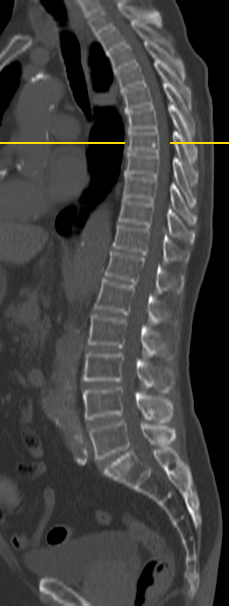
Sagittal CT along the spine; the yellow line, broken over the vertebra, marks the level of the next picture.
The slice is at T7.
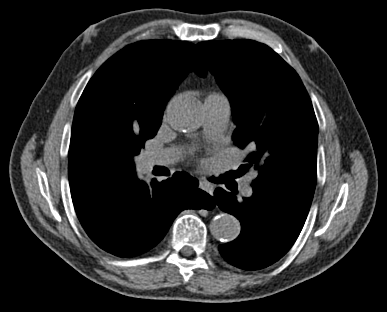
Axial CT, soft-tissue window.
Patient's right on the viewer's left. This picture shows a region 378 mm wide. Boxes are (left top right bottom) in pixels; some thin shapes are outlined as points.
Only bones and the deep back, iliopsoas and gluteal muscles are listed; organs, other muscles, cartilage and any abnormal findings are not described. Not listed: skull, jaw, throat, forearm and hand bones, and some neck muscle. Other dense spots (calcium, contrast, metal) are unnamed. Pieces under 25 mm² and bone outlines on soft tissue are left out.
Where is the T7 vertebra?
At (172 215 205 254) and (167 255 208 270).
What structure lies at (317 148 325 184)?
Left 6th rib.
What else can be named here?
Left 5th rib: (312 94 325 129)
Right scapula: outline 37,170 44,173 46,177 50,199 60,218 59,220 53,215 48,201 40,190
Left deep back muscles: (190 271 233 290)
Right deep back muscles: (134 265 180 284)
Right 6th rib: (60 125 69 155)
Sternum: (182 24 219 40)
Right 8th rib: (115 257 158 265)
Left 7th rib: outline 312,208 316,208 316,214 302,246 290,263 276,274 272,274 291,255 292,247
Right 7th rib: outline 63,179 68,184 69,197 74,211 72,220 79,235 73,229 64,207 63,191 61,190
Left scapula: outline 343,184 346,184 348,189 343,208 333,215 326,229 316,235 315,233 328,220
Part of T6: (180 270 191 280)
Right 5th rib: (70 71 91 104)